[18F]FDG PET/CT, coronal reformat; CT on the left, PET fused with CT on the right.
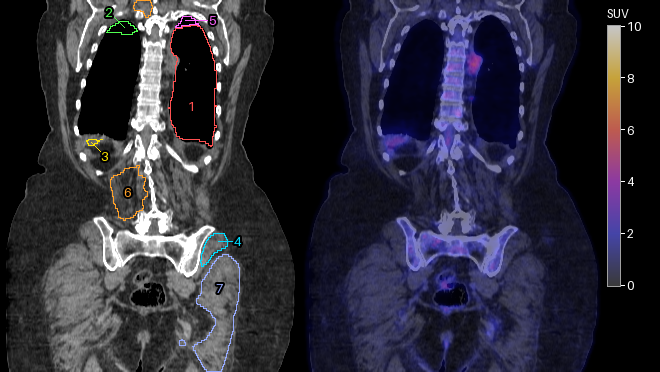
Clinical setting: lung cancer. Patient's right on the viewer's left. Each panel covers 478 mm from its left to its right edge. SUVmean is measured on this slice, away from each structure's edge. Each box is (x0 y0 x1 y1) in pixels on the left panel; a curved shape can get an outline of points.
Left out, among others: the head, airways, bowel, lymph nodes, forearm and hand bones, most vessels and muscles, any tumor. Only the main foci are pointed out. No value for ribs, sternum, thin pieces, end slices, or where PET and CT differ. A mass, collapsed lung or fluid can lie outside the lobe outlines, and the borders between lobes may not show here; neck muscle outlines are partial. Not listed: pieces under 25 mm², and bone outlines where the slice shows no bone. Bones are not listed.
The plane lies in the back part of the trunk.
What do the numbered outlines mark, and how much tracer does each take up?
1: lower lobe of the left lung, mean SUV 0.6
2: upper lobe of the right lung
3: liver
4: left gluteus medius, mean SUV 0.7
5: upper lobe of the left lung
6: right paraspinal muscles, mean SUV 0.5
7: left gluteus maximus, mean SUV 0.7
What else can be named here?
Lower lobe of the right lung: (77 32 139 139); mean SUV 0.5
Left paraspinal muscles: (154 156 191 215) and (157 0 175 15); mean SUV 0.8
Right gluteus maximus: (48 242 114 371); mean SUV 0.7
Right gluteus medius: (80 221 102 260); mean SUV 0.6
Focal uptake in the chest, left of the midline, next to the lower lobe of the left lung, at (167 58 175 67): SUV up to 4.8 here.